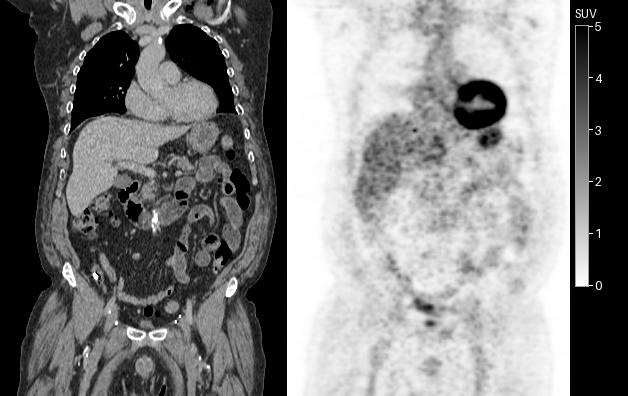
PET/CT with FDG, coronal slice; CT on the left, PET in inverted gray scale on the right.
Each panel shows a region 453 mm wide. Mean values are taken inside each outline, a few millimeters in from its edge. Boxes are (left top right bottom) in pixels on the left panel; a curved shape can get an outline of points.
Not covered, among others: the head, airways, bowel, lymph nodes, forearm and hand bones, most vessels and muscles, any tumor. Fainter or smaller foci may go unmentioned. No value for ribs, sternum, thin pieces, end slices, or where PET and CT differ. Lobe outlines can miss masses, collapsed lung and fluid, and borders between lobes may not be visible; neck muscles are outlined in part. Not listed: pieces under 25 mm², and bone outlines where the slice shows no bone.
The plane lies in the middle of the trunk.
Bladder at (140 321 151 327). Gallbladder (112 175 128 187): mean SUV 1.4. Liver (65 116 189 215): mean SUV 2.5. The lower lobe of the left lung is at (218 103 235 113). The lower lobe of the right lung is at outline 98,107 113,107 125,112 104,112 98,115 90,115 82,119 80,123 77,123 70,130 72,111 77,109 97,109, mean SUV 0.5. The middle lobe of the right lung is at (73 79 130 110), mean SUV 0.6. Upper lobe of the left lung (165 24 233 106): mean SUV 0.5. Upper lobe of the right lung, (77 32 137 80), mean SUV 0.5. Pancreas, (140 178 156 200) and (176 156 192 170), mean SUV 2.1. Stomach with its contents (187 122 217 153): mean SUV 3.5. Left lobe of the thyroid at (147 9 153 22). The right lobe of the thyroid is at (143 9 146 20). Heart muscle, outline 188,79 197,79 209,84 215,92 217,108 215,112 200,121 174,121 166,117 161,105 167,105 174,113 181,116 198,116 205,113 212,104 206,88 196,83 187,85 179,93 171,91 171,84 187,81, above the display maximum of SUV 5. The right atrium is at (124 83 160 119), mean SUV 2.1. Left ventricle (161 84 211 115): mean SUV 4.8. The aorta is at (136 41 166 98) and (154 216 156 222), mean SUV 1.9. Left external iliac or femoral artery: (185 300 192 324). Right external iliac or femoral artery at (104 298 113 314). Left external iliac or femoral vein (179 317 189 346): mean SUV 1.4. The right external iliac or femoral vein is at outline 114,306 116,308 116,318 106,332 104,339 102,339 106,319, mean SUV 1.6. Portal or splenic vein (118 161 156 175) and (174 171 180 175): mean SUV 1.8. The pulmonary trunk is at (159 62 179 83), mean SUV 1.9. Left iliopsoas muscle (196 283 226 350): mean SUV 0.9. Right iliopsoas muscle (73 278 102 341): mean SUV 0.9. Left pubis (149 328 165 341): mean SUV 1.8. The left iliac bone is at (226 278 236 296), mean SUV 1.3. The right pubis is at (127 327 144 341), mean SUV 1.3. The right iliac bone is at (63 263 75 286), mean SUV 1.1. Left clavicle, (160 0 180 20), mean SUV 1.1. Right clavicle, (113 2 134 23), mean SUV 1.5. Right ribs: (112 23 120 29) and (93 38 98 44) and (79 51 85 59) and (73 66 78 74) and (70 84 74 93) and (66 103 71 112) and (63 124 69 134) and (61 148 64 157) and (60 169 64 179). Left ribs: (178 17 191 23) and (201 26 208 33) and (214 36 221 42) and (222 49 228 57) and (227 68 233 76) and (232 86 237 95) and (235 105 242 113) and (245 129 247 138) and (248 152 252 160).
Further areas of uptake in the abdomen or pelvis: (136 306 144 309); SUV up to 4.7 here.